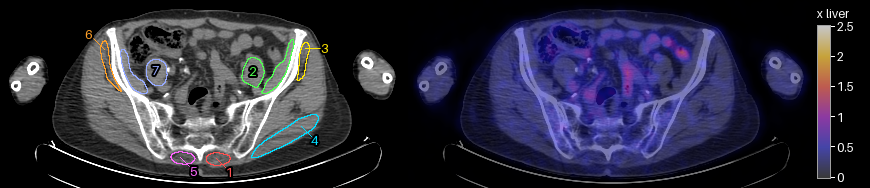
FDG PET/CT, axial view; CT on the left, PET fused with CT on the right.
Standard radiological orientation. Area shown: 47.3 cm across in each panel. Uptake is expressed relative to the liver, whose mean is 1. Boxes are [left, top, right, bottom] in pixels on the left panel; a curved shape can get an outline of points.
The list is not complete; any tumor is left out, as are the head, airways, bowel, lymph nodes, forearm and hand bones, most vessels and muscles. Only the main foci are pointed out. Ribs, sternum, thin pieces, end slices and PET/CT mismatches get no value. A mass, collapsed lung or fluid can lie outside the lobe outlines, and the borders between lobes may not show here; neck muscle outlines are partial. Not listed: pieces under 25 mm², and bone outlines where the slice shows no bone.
Pelvic level.
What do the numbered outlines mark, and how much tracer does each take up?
1: left deep back muscles, mean uptake 0.3 times the liver's
2: left psoas and iliacus, mean uptake 0.3 times the liver's
3: left gluteus minimus
4: left gluteus maximus, mean uptake 0.2 times the liver's
5: right deep back muscles, mean uptake 0.3 times the liver's
6: right gluteus minimus
7: right psoas and iliacus, mean uptake 0.4 times the liver's
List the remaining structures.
Right iliac artery: [168, 67, 174, 74]
Left iliac vein: [239, 76, 246, 85]
Right iliac vein: [159, 83, 167, 92]
Right gluteus maximus: outline 89,108 106,114 141,144 148,155 141,156 100,134 88,120; mean uptake 0.3 times the liver's
Left gluteus medius: outline 313,51 318,54 322,66 323,91 320,101 310,109 293,111 271,132 262,136 261,131 276,104 303,79; mean uptake 0.3 times the liver's
Right gluteus medius: outline 92,48 98,53 104,79 130,108 136,121 136,130 131,129 108,109 95,106 86,99 82,87 83,67 85,56; mean uptake 0.3 times the liver's
Left ilium: outline 296,29 305,32 299,49 296,73 274,99 252,148 243,156 237,157 233,151 246,131 244,120 248,102 272,92 282,81 291,62; mean uptake 0.4 times the liver's
Right ilium: outline 111,28 114,28 125,79 151,104 156,119 154,130 163,146 162,158 155,156 147,147 132,102 114,76 110,39 106,34; mean uptake 0.5 times the liver's
Sacrum: [152, 102, 247, 159]; mean uptake 0.4 times the liver's